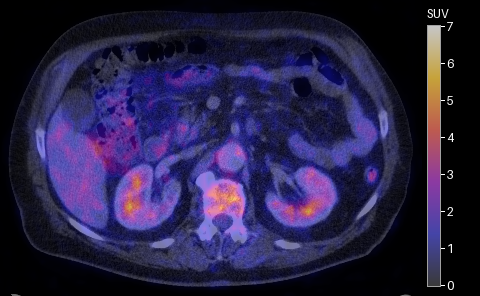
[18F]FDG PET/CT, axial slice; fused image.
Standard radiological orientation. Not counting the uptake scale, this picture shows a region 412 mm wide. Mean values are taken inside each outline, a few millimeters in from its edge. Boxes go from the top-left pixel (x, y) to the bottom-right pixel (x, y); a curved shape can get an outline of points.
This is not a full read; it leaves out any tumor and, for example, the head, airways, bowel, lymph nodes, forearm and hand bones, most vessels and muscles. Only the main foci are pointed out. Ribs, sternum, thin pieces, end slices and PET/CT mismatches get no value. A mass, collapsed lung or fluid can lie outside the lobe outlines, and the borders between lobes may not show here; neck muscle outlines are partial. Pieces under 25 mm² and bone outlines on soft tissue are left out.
The slice passes through the abdomen.
Gallbladder (60, 88) to (94, 130): SUVmean about 0.8. Left kidney, (265, 166) to (336, 226), SUVmean about 2.6. Right kidney (115, 165) to (180, 230): SUVmean about 2.7. Liver (46, 108) to (108, 229): SUVmean about 1.9. Pancreas, (174, 106) to (211, 142), SUVmean about 1.3. Aorta (217, 143) to (244, 172): SUVmean about 1.8. The inferior vena cava is at (180, 146) to (199, 158). Left deep back muscles, (228, 237) to (301, 267), SUVmean about 1.0. Right deep back muscles (138, 239) to (214, 267): SUVmean about 0.8. The vertebrae (parts of two levels) are at (195, 173) to (248, 242) and (208, 231) to (214, 238), SUVmean about 3.3. The right ribs are at (37, 128) to (43, 158) and (69, 219) to (102, 239) and (152, 239) to (173, 247). Left ribs: (380, 111) to (387, 136) and (357, 196) to (374, 218) and (275, 240) to (297, 247).
On PET there is increased uptake at (303, 204) to (313, 214), in or next to the left kidney (peak SUV 5.6 in this picture). On PET there is increased uptake at (125, 200) to (137, 212) and (134, 178) to (139, 187), in or next to the right kidney (highest among them: peak SUV 5.5 in this picture).